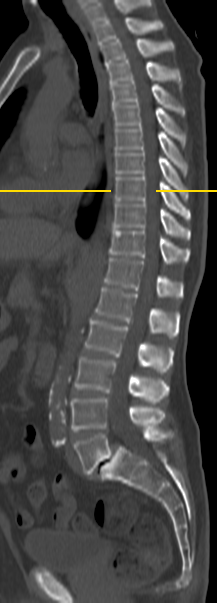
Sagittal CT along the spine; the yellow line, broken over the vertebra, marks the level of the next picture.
The slice is at T9.
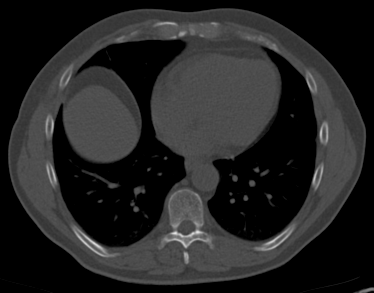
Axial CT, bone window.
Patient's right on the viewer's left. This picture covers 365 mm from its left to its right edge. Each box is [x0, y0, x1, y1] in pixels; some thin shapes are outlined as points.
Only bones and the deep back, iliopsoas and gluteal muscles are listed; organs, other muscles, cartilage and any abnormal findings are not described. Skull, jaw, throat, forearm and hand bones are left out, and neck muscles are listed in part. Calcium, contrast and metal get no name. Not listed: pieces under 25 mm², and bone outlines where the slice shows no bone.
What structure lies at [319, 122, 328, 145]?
Left 7th rib.
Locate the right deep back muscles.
At [135, 243, 181, 267].
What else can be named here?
Left deep back muscles: [192, 243, 243, 267]
Sternum: [178, 24, 200, 36]
Right 9th rib: outline 73,225 88,239 105,250 120,255 102,256 93,252 76,235
Right 7th rib: [45, 116, 52, 139]
Left 8th rib: [312, 163, 323, 190]
Left 9th rib: [253, 225, 294, 250]
Right 6th rib: [59, 65, 72, 88]
Part of T8: [184, 251, 188, 262]
T9 vertebra: [158, 189, 214, 249]
Left 6th rib: [307, 73, 317, 93]
Left 5th rib: [268, 42, 278, 51]
Right 8th rib: [47, 163, 57, 187]